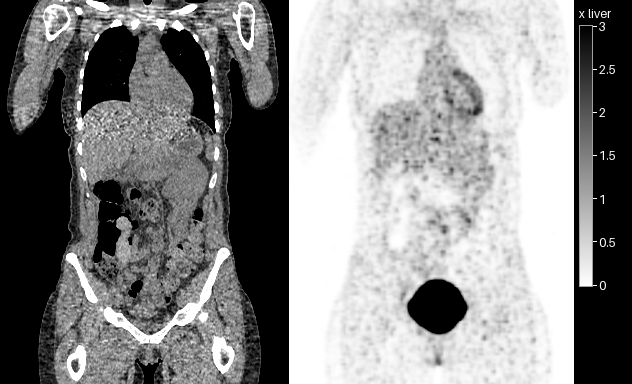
PET/CT with FDG, coronal reformat; left: CT; right: PET, darker meaning more uptake.
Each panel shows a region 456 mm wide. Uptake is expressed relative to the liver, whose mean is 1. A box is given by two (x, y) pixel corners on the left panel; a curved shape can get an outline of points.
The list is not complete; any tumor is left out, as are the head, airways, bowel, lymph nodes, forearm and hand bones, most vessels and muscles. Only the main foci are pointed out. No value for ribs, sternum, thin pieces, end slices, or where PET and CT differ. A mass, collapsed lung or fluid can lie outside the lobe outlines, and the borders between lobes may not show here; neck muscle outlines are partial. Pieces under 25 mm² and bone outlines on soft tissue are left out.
The plane lies in the front part of the trunk.
Urinary bladder, (132, 317)-(169, 330), peak over 3 x liver, where the scale ends. The gallbladder is at (101, 166)-(117, 179), mean uptake 0.5 times the liver's. Liver (82, 101)-(186, 185): mean uptake on this slice 1.0 times the whole liver's mean. Left lower lobe: (195, 116)-(214, 131). Right lower lobe at (81, 107)-(89, 115). Right middle lobe (81, 64)-(131, 109): mean uptake 0.2 times the liver's. The left upper lobe is at (161, 29)-(213, 115), mean uptake 0.2 times the liver's. Right upper lobe, (87, 26)-(137, 65), mean uptake 0.2 times the liver's. Pancreas (135, 148)-(173, 168): mean uptake 0.9 times the liver's. Spleen at (204, 135)-(211, 157). Stomach, (175, 126)-(202, 159) and (138, 167)-(149, 179), mean uptake 0.8 times the liver's. Left thyroid lobe: (152, 0)-(156, 3). Myocardium outline (161, 69) (176, 70) (185, 78) (193, 95) (193, 103) (189, 112) (183, 115) (175, 115) (164, 109) (158, 102) (156, 91) (154, 90) (154, 79) (165, 102) (172, 110) (185, 110) (189, 102) (189, 94) (182, 79) (175, 74) (163, 75): mean uptake 1.8 times the liver's. Right atrium (127, 63)-(147, 102): mean uptake 0.9 times the liver's. Left ventricle, (154, 72)-(188, 110), mean uptake 1.2 times the liver's. Right ventricle, (145, 78)-(165, 110), mean uptake 0.7 times the liver's. Aorta (137, 37)-(154, 74): mean uptake 0.9 times the liver's. Left external iliac artery at (180, 287)-(183, 294). Right external iliac artery: (110, 286)-(115, 292). Left external iliac or femoral vein at (176, 293)-(183, 305). Right external iliac or femoral vein: (113, 292)-(119, 304). Main pulmonary artery (151, 48)-(167, 68): mean uptake 0.8 times the liver's. The left gluteus medius is at (219, 264)-(238, 311), mean uptake 0.3 times the liver's. Right gluteus medius, (57, 277)-(70, 316), mean uptake 0.3 times the liver's. Left gluteus minimus, (213, 267)-(226, 313), mean uptake 0.3 times the liver's. The right gluteus minimus is at (70, 265)-(80, 301), mean uptake 0.3 times the liver's. Left iliopsoas (184, 259)-(213, 299) and (206, 330)-(210, 339): mean uptake 0.3 times the liver's. The right iliopsoas is at (85, 273)-(111, 305) and (84, 325)-(96, 349), mean uptake 0.3 times the liver's. Left ilium, acetabulum and pubic bone, outline (221, 248) (228, 249) (228, 255) (220, 262) (214, 276) (214, 282) (210, 287) (210, 294) (205, 301) (197, 305) (193, 319) (185, 324) (173, 324) (159, 342) (150, 342) (151, 334) (155, 334) (156, 331) (166, 327) (176, 312) (183, 308) (186, 303) (198, 302) (201, 290) (214, 270) (217, 252), mean uptake 0.5 times the liver's. Right acetabulum and pubic bone outline (107, 306) (113, 311) (122, 314) (125, 320) (145, 334) (148, 337) (148, 342) (139, 342) (129, 330) (110, 323) (104, 316) (104, 309): mean uptake 0.7 times the liver's. The right ilium is at outline (69, 252) (75, 254) (87, 285) (91, 287) (91, 291) (94, 293) (95, 302) (86, 297) (76, 268) (67, 261) (66, 255), mean uptake 0.5 times the liver's. The left clavicle is at (178, 4)-(196, 14) and (156, 18)-(165, 30). The right clavicle is at (87, 0)-(108, 11) and (131, 19)-(138, 28) and (64, 0)-(69, 2). The left femur is at (212, 336)-(233, 373) and (198, 311)-(207, 323), mean uptake 0.3 times the liver's. The right femur is at (67, 344)-(85, 380), mean uptake 0.2 times the liver's. Left humerus (233, 1)-(254, 49): mean uptake 0.2 times the liver's. Right humerus (43, 3)-(69, 40): mean uptake 0.3 times the liver's. Right scapula: (49, 0)-(63, 3) and (74, 6)-(81, 14). The right ribs are at (110, 19)-(120, 27) and (95, 34)-(98, 40) and (84, 51)-(87, 59) and (80, 69)-(83, 77) and (78, 85)-(81, 93) and (76, 101)-(79, 109) and (78, 119)-(80, 128) and (78, 142)-(80, 153) and (80, 167)-(85, 179). Left ribs: (172, 21)-(183, 28) and (193, 35)-(197, 40) and (204, 51)-(208, 59) and (210, 66)-(213, 75) and (212, 84)-(214, 93) and (215, 103)-(217, 112) and (215, 120)-(218, 131) and (215, 147)-(218, 159) and (209, 173)-(216, 187).
Increased uptake in or close to the urinary bladder lies at (118, 280)-(178, 333); peak over 3 x liver, where the scale ends. The bladder's uptake reaches beyond its CT outline.